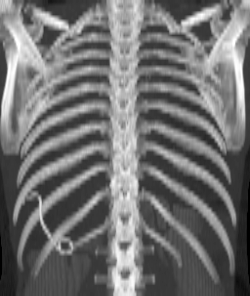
CT, coronal projection of the back half of the rib cage (maximum intensity).
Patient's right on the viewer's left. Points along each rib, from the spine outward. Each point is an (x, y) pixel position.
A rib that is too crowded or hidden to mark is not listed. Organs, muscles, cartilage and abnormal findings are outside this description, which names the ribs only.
Right rib 1: (96, 10)
Right rib 2: (96, 22) (74, 22) (54, 46)
Right rib 3: (96, 35)
Right rib 4: (95, 51) (74, 57)
Right rib 5: (94, 68) (74, 73)
Right rib 6: (94, 85) (72, 92) (52, 102)
Right rib 7: (93, 106) (72, 112) (52, 121)
Right rib 8: (94, 126) (73, 135) (52, 143)
Right rib 9: (94, 148) (74, 158) (53, 166)
Right rib 10: (95, 168) (74, 183) (53, 198)
Right rib 11: (95, 199) (74, 219) (54, 239)
Right rib 12: (95, 233) (74, 245)
Left rib 1: (154, 10) (174, 30)
Left rib 2: (154, 20) (195, 40)
Left rib 3: (154, 37) (175, 41)
Left rib 4: (153, 53) (174, 58)
Left rib 5: (153, 70) (174, 72)
Left rib 6: (152, 85) (173, 89) (193, 97)
Left rib 7: (152, 106) (172, 110) (193, 118)
Left rib 8: (152, 126) (173, 135) (194, 145)
Left rib 9: (153, 147) (174, 158) (195, 170)
Left rib 10: (153, 172) (174, 186) (195, 201)
Left rib 11: (153, 201) (174, 222) (195, 245)
Left rib 12: (154, 235) (175, 252)